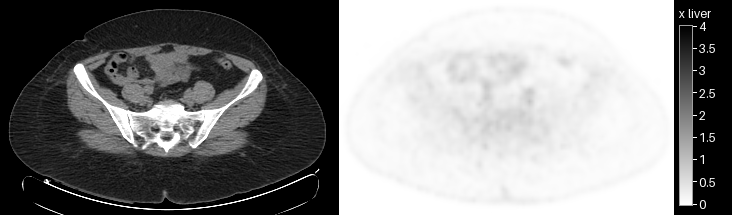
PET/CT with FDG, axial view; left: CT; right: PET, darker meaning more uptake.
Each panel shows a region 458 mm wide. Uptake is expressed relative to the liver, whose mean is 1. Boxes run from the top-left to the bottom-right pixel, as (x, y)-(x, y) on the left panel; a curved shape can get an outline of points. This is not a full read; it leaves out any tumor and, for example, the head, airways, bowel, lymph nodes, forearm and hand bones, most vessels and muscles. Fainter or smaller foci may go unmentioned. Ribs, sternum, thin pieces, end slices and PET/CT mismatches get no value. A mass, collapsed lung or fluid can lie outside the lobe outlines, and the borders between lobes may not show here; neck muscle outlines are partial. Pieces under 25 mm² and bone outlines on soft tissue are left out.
Pelvis.
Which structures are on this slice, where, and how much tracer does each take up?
Left iliac artery: (186, 89)-(190, 94). Right iliac artery at (144, 86)-(152, 93). The left iliac vein is at (182, 94)-(193, 105). Right iliac vein: (143, 96)-(150, 103). Left paraspinal muscles at (171, 145)-(186, 155). Right paraspinal muscles at (145, 145)-(163, 155). Left gluteus maximus (200, 132)-(244, 153): about 0.3 x liver. The right gluteus maximus is at (78, 129)-(131, 152), about 0.3 x liver. The left gluteus medius is at outline (260, 85) (264, 86) (265, 95) (257, 115) (245, 124) (219, 135) (211, 135) (212, 129) (223, 115) (248, 98), about 0.3 x liver. The right gluteus medius is at (67, 83)-(118, 133), about 0.3 x liver. The right gluteus minimus is at (77, 82)-(97, 101). Left iliopsoas muscle (191, 78)-(247, 108): about 0.3 x liver. Right psoas muscle (122, 83)-(144, 102): about 0.3 x liver. Right iliacus muscle, outline (93, 79) (101, 87) (109, 90) (123, 101) (125, 107) (113, 105) (103, 98) (94, 88), about 0.3 x liver. The left iliac bone is at outline (254, 70) (261, 75) (255, 88) (228, 106) (217, 118) (205, 138) (196, 146) (191, 146) (189, 143) (195, 138) (204, 122) (205, 111) (219, 109) (236, 98) (245, 88), about 0.4 x liver. Right iliac bone outline (79, 64) (82, 65) (95, 91) (112, 106) (127, 112) (127, 121) (135, 145) (123, 136) (106, 106) (79, 81) (74, 71): about 0.5 x liver. The sacrum is at (128, 105)-(203, 151), about 0.6 x liver.